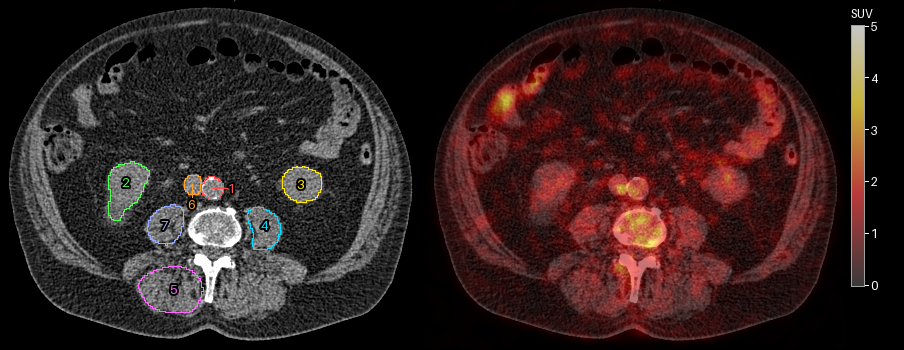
18F-FDG PET/CT, axial slice; CT on the left, PET fused with CT on the right.
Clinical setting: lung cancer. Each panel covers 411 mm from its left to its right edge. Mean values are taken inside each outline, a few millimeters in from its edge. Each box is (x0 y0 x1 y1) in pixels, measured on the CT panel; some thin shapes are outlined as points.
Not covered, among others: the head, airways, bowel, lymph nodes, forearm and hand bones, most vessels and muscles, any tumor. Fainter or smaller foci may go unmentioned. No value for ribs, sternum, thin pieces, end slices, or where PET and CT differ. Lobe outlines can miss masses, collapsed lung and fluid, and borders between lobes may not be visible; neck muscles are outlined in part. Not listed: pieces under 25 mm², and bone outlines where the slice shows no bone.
The slice passes through the abdomen.
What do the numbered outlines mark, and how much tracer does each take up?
1: aorta, SUVmean about 2.1
2: right kidney, SUVmean about 1.4
3: left kidney
4: left psoas, SUVmean about 1.2
5: right deep back muscles, SUVmean about 0.9
6: inferior vena cava, SUVmean about 2.2
7: right psoas, SUVmean about 1.3
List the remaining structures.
Left deep back muscles: (219 266 281 317); SUVmean about 0.8
Vertebra: (187 207 241 246) and outline 196,255 203,255 212,266 215,261 227,257 232,266 221,266 218,269 211,302 205,300 207,278 202,267 195,263; SUVmean about 2.4